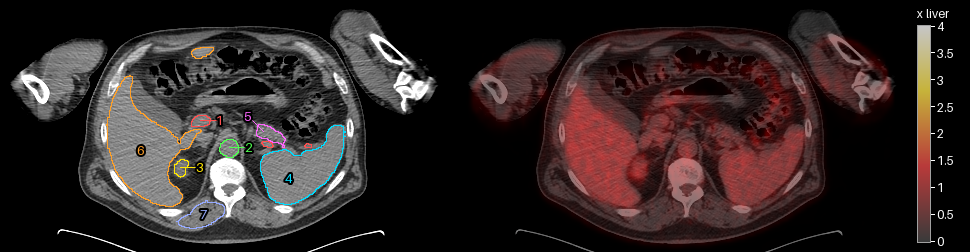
FDG PET/CT, axial slice; CT on the left, PET fused with CT on the right.
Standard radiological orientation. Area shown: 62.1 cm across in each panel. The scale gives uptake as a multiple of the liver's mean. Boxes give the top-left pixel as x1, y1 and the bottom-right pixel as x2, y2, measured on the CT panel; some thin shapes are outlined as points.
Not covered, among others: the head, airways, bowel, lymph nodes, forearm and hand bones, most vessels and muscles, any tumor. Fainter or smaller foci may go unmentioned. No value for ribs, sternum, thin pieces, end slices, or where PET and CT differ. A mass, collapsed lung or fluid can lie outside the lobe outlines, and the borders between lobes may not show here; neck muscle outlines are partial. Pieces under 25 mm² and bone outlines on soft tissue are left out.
Abdomen.
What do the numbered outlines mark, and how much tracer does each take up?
1: portal or splenic vein, about 0.7 x liver
2: aorta, about 0.8 x liver
3: right kidney
4: spleen, about 0.9 x liver
5: pancreas, about 0.6 x liver
6: liver, mean uptake on this slice 1.1 times the whole liver's mean
7: right paraspinal muscles, about 0.3 x liver
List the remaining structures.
Right adrenal: x1=193 y1=142 x2=207 y2=148
Gallbladder: x1=131 y1=81 x2=179 y2=130; about 0.4 x liver
Stomach with its contents: x1=196 y1=76 x2=288 y2=108; about 0.3 x liver
IVC: x1=195 y1=132 x2=212 y2=141; about 0.8 x liver
Left paraspinal muscles: x1=234 y1=198 x2=276 y2=225; about 0.3 x liver
Left humerus: x1=396 y1=85 x2=414 y2=109; about 0.3 x liver
Right humerus: x1=21 y1=74 x2=49 y2=103; about 0.3 x liver
Vertebrae (parts of two levels): x1=212 y1=159 x2=241 y2=194 and x1=235 y1=187 x2=245 y2=193 and outline 215,194 226,197 235,194 245,194 231,205 227,216 227,207 225,203 218,199; about 0.4 x liver
Right ribs: x1=107 y1=81 x2=117 y2=95 and x1=101 y1=124 x2=105 y2=142 and x1=111 y1=171 x2=131 y2=195 and x1=159 y1=209 x2=182 y2=215
Left ribs: x1=335 y1=79 x2=347 y2=93 and x1=348 y1=119 x2=352 y2=137 and x1=326 y1=172 x2=343 y2=193 and x1=274 y1=206 x2=291 y2=213